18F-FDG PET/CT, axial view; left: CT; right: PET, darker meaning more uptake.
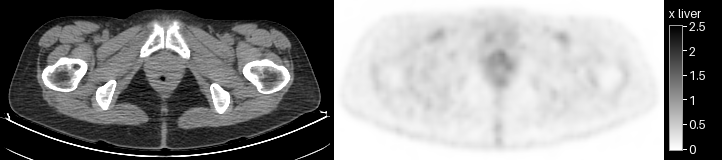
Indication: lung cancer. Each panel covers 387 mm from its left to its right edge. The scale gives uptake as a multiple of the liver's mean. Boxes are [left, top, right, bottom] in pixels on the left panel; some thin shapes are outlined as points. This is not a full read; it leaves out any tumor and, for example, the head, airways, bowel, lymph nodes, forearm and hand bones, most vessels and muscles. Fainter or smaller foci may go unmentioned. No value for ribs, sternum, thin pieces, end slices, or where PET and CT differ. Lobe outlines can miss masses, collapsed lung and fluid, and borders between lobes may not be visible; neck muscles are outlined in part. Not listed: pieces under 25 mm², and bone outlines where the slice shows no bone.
Pelvic level.
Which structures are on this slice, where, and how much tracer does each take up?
Outlined structures:
Left gluteus maximus: [180, 97, 277, 129]; about 0.2 x liver
Right gluteus maximus: [46, 93, 146, 124]; about 0.3 x liver
Left iliopsoas muscle: [237, 42, 257, 58]; about 0.2 x liver
Right iliopsoas muscle: [75, 43, 90, 58]
Left pubis: [166, 23, 189, 58]; about 0.6 x liver
Left ischium: [210, 83, 229, 113]; about 0.4 x liver
Right pubis: [140, 24, 163, 56]; about 0.7 x liver
Right ischium: [96, 80, 115, 109]; about 0.4 x liver
Left femur: [242, 59, 289, 93]; about 0.2 x liver
Right femur: [42, 57, 87, 91]; about 0.3 x liver